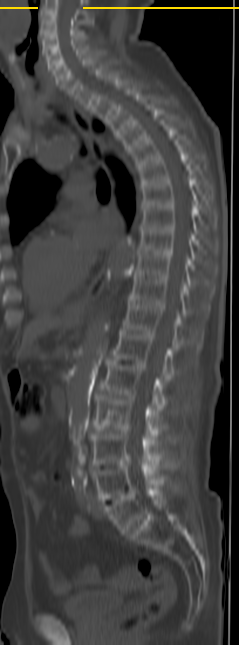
Sagittal CT along the spine; the yellow line, broken over the vertebra, marks the level of the next picture.
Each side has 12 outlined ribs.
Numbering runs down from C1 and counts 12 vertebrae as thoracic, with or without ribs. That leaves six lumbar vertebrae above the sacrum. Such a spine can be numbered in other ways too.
The slice is at C2.
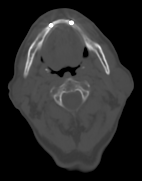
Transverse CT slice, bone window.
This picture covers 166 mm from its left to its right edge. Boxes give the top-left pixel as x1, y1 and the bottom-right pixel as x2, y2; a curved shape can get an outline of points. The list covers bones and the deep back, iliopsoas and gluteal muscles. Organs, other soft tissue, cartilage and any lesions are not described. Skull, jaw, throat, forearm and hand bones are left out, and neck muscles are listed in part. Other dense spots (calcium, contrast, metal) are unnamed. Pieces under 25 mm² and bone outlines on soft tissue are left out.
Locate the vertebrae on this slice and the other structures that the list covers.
On this slice:
- C2 vertebra: x1=50 y1=78 x2=88 y2=106